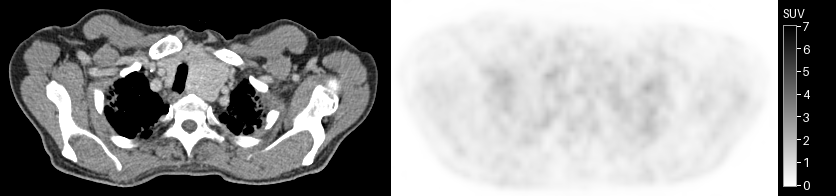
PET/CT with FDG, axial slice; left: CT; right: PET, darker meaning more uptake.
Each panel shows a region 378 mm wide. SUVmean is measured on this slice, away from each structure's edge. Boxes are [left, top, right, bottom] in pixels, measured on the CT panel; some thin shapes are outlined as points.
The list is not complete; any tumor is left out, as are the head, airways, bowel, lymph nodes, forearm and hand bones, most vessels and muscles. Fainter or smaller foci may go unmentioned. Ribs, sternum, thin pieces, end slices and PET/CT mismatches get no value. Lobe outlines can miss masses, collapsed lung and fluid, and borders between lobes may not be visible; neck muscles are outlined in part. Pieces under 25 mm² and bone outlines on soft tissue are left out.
Lower neck and top of the chest.
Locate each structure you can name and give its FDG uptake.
[{"structure": "left upper lobe", "location": "[222, 83, 261, 133]", "uptake": "SUVmean 1.1"}, {"structure": "right upper lobe", "location": "[106, 73, 167, 138]", "uptake": "SUVmean 1.0"}, {"structure": "left thyroid lobe", "location": "[193, 56, 200, 69]"}, {"structure": "right thyroid lobe", "location": "[168, 54, 192, 74]"}, {"structure": "left deep back muscles", "location": "[194, 140, 224, 162]", "uptake": "SUVmean 0.5"}, {"structure": "right deep back muscles", "location": "[152, 139, 184, 161]", "uptake": "SUVmean 0.5"}, {"structure": "left clavicle", "location": "[214, 49, 242, 64]"}, {"structure": "right clavicle", "location": "[149, 36, 181, 58]", "uptake": "SUVmean 0.9"}, {"structure": "left humerus", "location": "[318, 80, 338, 95]"}, {"structure": "left scapula", "location": "outline 317,87 337,96 337,106 321,118 324,139 312,161 303,164 313,145 311,135 300,131 285,136 293,129 293,119 308,105", "uptake": "SUVmean 0.7"}, {"structure": "right scapula", "location": "outline 52,81 66,90 76,124 97,137 109,155 85,134 75,134 69,140 76,160 63,154 59,111 46,93", "uptake": "SUVmean 0.8"}, {"structure": "vertebrae (parts of two levels)", "location": "[175, 94, 205, 107] and outline 178,111 202,113 207,127 221,136 221,141 202,136 191,145 188,153 177,136 163,135 174,125", "uptake": "SUVmean 1.0"}, {"structure": "right ribs", "location": "[120, 63, 139, 76] and [95, 91, 102, 113] and [165, 108, 172, 120] and [112, 137, 134, 147]"}, {"structure": "left ribs", "location": "[249, 77, 267, 92] and [207, 109, 217, 123] and [266, 111, 278, 128] and [237, 136, 257, 145]"}]